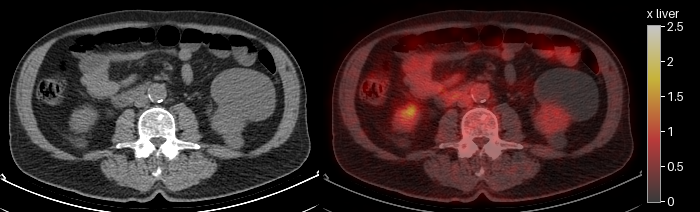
FDG PET/CT, transverse slice; CT on the left, PET fused with CT on the right.
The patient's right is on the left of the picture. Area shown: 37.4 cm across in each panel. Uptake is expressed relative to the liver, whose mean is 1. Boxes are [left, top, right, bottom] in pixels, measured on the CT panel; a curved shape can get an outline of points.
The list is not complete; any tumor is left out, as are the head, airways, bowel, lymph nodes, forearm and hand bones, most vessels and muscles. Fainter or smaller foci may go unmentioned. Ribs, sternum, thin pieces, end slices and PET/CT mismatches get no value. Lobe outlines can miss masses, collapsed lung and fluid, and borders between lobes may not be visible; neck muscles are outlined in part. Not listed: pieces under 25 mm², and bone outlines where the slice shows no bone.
Abdominal level.
| Structure | Location | Uptake |
|---|---|---|
| left kidney | [218, 111, 242, 124] | - |
| right kidney | [69, 106, 98, 132] | - |
| aorta | [147, 83, 166, 101] | about 0.7 x liver |
| IVC | [134, 94, 147, 106] | - |
| left paraspinal muscles | [164, 151, 213, 188] | about 0.3 x liver |
| right paraspinal muscles | [102, 153, 153, 188] | about 0.3 x liver |
| left psoas muscle | [176, 105, 198, 139] | about 0.2 x liver |
| right psoas muscle | [114, 111, 133, 142] | about 0.3 x liver |
| vertebrae (parts of two levels) | outline 153,108 162,109 171,115 174,137 177,140 196,144 198,147 180,148 173,155 168,148 161,147 167,140 163,136 150,137 148,140 153,148 146,149 139,156 131,147 117,147 121,143 134,143 140,138 139,119 144,112 and [164, 150, 171, 157] and [143, 151, 148, 156] | about 0.7 x liver |